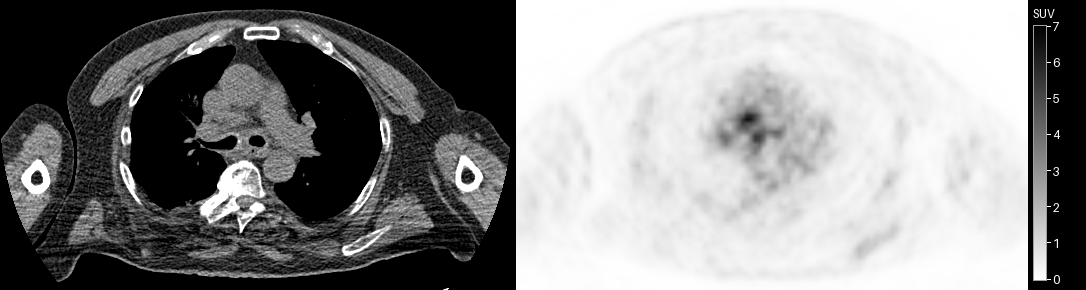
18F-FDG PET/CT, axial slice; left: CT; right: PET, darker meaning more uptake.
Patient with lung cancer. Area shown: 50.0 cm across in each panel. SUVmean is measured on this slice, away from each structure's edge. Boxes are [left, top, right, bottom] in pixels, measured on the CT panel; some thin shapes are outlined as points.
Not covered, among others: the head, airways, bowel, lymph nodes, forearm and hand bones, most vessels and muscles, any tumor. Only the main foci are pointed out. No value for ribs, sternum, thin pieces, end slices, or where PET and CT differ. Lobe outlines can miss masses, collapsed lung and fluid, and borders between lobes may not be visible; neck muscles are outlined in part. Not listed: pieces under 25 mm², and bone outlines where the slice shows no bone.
Chest.
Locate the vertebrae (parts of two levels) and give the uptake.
At [224, 162, 263, 198] and [207, 198, 237, 223] and [250, 202, 260, 209] and [238, 205, 264, 230]; SUVmean 1.9.
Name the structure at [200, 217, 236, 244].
Right deep back muscles, SUVmean 0.6.
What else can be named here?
Sternum: [244, 26, 279, 39]
Left humerus: [456, 155, 482, 191]; SUVmean 0.4
Left upper lobe: [258, 40, 380, 182]; SUVmean 0.4
Right ribs: [174, 43, 200, 61] and [129, 86, 142, 105] and [121, 128, 130, 145] and [121, 163, 140, 204] and [200, 192, 226, 216]
Left ribs: [323, 42, 356, 73] and [380, 119, 388, 150] and [349, 179, 374, 215]
Left deep back muscles: [248, 217, 287, 245]; SUVmean 0.6
Left lower lobe: [275, 159, 365, 219]; SUVmean 0.5
Right lower lobe: outline 217,177 210,194 192,202 192,197 186,198 184,204 169,208 154,202 147,193 194,191
Left scapula: outline 380,229 384,229 367,246 351,254 343,252 343,247
Right humerus: [22, 160, 49, 194]; SUVmean 0.5
Right upper lobe: [131, 46, 233, 193]; SUVmean 0.6
Aorta: [221, 65, 262, 104] and [263, 151, 296, 182]; SUVmean 1.8
Pulmonary artery: [260, 86, 308, 153]; SUVmean 1.7
There is a focus of increased uptake in the chest, near the midline (peak SUV 6.6 in this picture), at [219, 108, 265, 152]. There is a focus of increased uptake in the chest, right of the midline (peak SUV 4.0 in this picture), at [204, 134, 213, 143].